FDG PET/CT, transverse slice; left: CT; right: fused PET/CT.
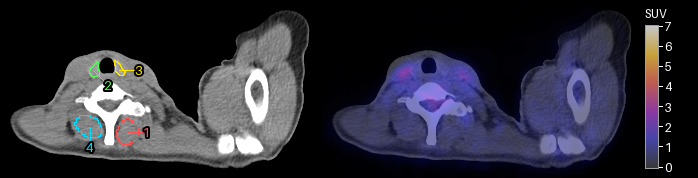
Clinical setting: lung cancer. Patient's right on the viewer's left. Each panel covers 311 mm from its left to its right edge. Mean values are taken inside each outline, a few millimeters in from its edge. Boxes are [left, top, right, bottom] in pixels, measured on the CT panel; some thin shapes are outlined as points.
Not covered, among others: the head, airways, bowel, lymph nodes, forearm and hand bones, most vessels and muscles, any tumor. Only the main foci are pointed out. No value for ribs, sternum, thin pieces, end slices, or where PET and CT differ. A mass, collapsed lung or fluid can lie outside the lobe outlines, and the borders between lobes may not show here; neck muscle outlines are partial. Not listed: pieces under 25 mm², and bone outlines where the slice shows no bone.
The slice passes through the thoracic inlet.
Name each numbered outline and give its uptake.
1: left deep back muscles, SUVmean 0.7
2: right thyroid lobe
3: left thyroid lobe
4: right deep back muscles, SUVmean 0.7
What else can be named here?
Left clavicle: [219, 136, 233, 152]
Left humerus: [245, 68, 267, 122]; SUVmean 0.8
Left scapula: [234, 130, 261, 152]; SUVmean 0.7
Vertebrae (parts of two levels): outline 106,82 131,96 123,95 116,100 103,98 95,102 106,113 116,110 123,102 128,107 128,112 119,113 114,120 111,144 105,143 106,125 102,117 76,101 79,97 90,97 and [125, 101, 144, 115]; SUVmean 1.5